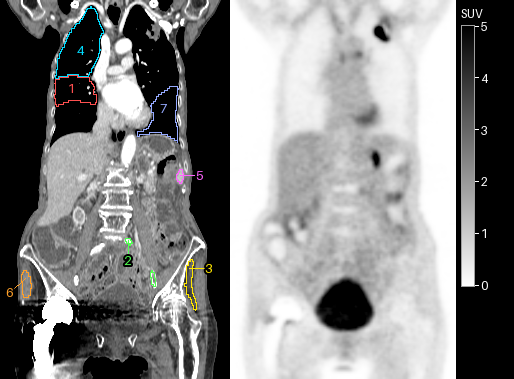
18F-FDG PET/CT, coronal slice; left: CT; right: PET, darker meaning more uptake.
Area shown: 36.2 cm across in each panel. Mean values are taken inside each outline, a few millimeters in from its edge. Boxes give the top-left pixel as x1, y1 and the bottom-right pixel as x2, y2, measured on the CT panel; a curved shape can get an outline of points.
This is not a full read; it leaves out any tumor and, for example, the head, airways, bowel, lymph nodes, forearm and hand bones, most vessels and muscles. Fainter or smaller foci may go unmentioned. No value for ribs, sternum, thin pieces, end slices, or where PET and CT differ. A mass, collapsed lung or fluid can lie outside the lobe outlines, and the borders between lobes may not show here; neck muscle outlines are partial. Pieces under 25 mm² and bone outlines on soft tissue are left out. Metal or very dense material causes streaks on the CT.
The plane lies in the middle of the trunk.
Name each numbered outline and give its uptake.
1: right middle lobe, SUVmean 0.3, well below the liver
2: left iliac artery
3: left gluteus minimus, SUVmean 0.9
4: right upper lobe, SUVmean 0.3, well below the liver
5: spleen
6: right gluteus medius, SUVmean 0.7
7: left lower lobe, SUVmean 0.4, well below the liver
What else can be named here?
Urinary bladder: x1=106 y1=317 x2=139 y2=331; peak above SUV 5, the top of the scale
Right kidney: x1=73 y1=206 x2=84 y2=224; SUVmean 2.2, above the liver
Liver: x1=38 y1=133 x2=92 y2=224 and x1=106 y1=143 x2=112 y2=153; SUVmean 1.8
Right lower lobe: x1=51 y1=101 x2=95 y2=143 and x1=112 y1=135 x2=114 y2=140; SUVmean 0.4, well below the liver
Left upper lobe: x1=123 y1=6 x2=177 y2=104; SUVmean 0.4, well below the liver
Pancreas: x1=144 y1=174 x2=154 y2=190; SUVmean 1.5, below the liver
Stomach: x1=139 y1=135 x2=173 y2=170; SUVmean 2.0; in or next to it: peak above SUV 5, the top of the scale
Myocardium: x1=126 y1=105 x2=150 y2=128; SUVmean 2.2, above the liver
Left atrium: x1=103 y1=77 x2=140 y2=119; SUVmean 1.5, below the liver
Right atrium: x1=96 y1=101 x2=115 y2=123; SUVmean 1.4, below the liver
Left ventricle: x1=130 y1=109 x2=140 y2=119
Aorta: x1=120 y1=135 x2=135 y2=166 and x1=115 y1=39 x2=131 y2=53; SUVmean 1.6, similar to the liver
Right iliac artery: x1=90 y1=244 x2=103 y2=254 and x1=74 y1=276 x2=77 y2=282
Left iliac vein: x1=115 y1=240 x2=125 y2=249
Left external iliac or femoral vein: x1=151 y1=287 x2=155 y2=294
Right external iliac vein: x1=73 y1=285 x2=77 y2=292
Right iliac vein: x1=98 y1=236 x2=103 y2=241
Inferior vena cava: x1=92 y1=118 x2=110 y2=175; SUVmean 1.4, below the liver
Portal and splenic vein: x1=78 y1=174 x2=85 y2=179
Pulmonary artery: x1=106 y1=56 x2=133 y2=74; SUVmean 1.6, similar to the liver
Left gluteus medius: x1=195 y1=253 x2=204 y2=309; SUVmean 0.7
Right gluteus minimus: x1=29 y1=263 x2=42 y2=299; SUVmean 0.5
Left iliopsoas: outline 136,199 136,204 154,242 154,252 160,268 171,265 187,244 185,256 162,286 158,286 155,272 148,264 139,243 135,219; SUVmean 1.3
Right iliopsoas: outline 97,199 99,199 96,206 97,220 89,249 83,262 73,272 69,288 65,288 45,267 41,259 44,259 57,270 66,270 71,267 88,214; SUVmean 1.2
Left ilium and acetabulum: outline 192,236 198,236 203,242 203,247 195,250 185,265 181,285 185,301 170,299 158,308 156,311 157,318 153,320 153,308 151,307 153,298 165,286 186,256; SUVmean 0.7
Left inferior pubic (ischiopubic) ramus: x1=128 y1=334 x2=136 y2=346
Right hip bone: outline 24,244 30,244 39,262 74,296 77,303 70,308 72,310 70,322 68,322 67,315 63,309 45,307 47,297 45,283 37,266 25,256 20,256 20,251; SUVmean 0.6
Right inferior pubic (ischiopubic) ramus: x1=97 y1=336 x2=103 y2=346
Left clavicle: x1=149 y1=0 x2=157 y2=7
Right clavicle: x1=71 y1=0 x2=77 y2=7
Left femur: x1=159 y1=298 x2=200 y2=378; SUVmean 0.4
Right femur: x1=33 y1=298 x2=72 y2=378; SUVmean 0.1
Left humerus: x1=184 y1=0 x2=207 y2=18; SUVmean 0.4
Right humerus: x1=21 y1=0 x2=44 y2=20; SUVmean 0.5
Vertebrae (parts of four levels): x1=104 y1=169 x2=129 y2=185 and x1=101 y1=189 x2=132 y2=209 and x1=98 y1=210 x2=130 y2=232 and x1=106 y1=235 x2=119 y2=239; SUVmean 1.2
Right ribs: x1=74 y1=11 x2=83 y2=22 and x1=62 y1=34 x2=66 y2=40 and x1=55 y1=54 x2=56 y2=61 and x1=52 y1=71 x2=55 y2=78 and x1=50 y1=90 x2=54 y2=97 and x1=51 y1=107 x2=54 y2=115 and x1=50 y1=126 x2=55 y2=134 and x1=45 y1=144 x2=48 y2=151 and x1=43 y1=167 x2=45 y2=172
Left ribs: x1=145 y1=9 x2=154 y2=20 and x1=165 y1=32 x2=168 y2=38 and x1=175 y1=51 x2=178 y2=57 and x1=177 y1=66 x2=180 y2=72 and x1=178 y1=83 x2=181 y2=89 and x1=177 y1=96 x2=180 y2=106 and x1=176 y1=114 x2=180 y2=125 and x1=179 y1=139 x2=183 y2=147 and x1=184 y1=161 x2=187 y2=170 and x1=182 y1=186 x2=185 y2=192
Increased uptake in or close to the urinary bladder lies at x1=87 y1=295 x2=141 y2=329; peak above SUV 5, the top of the scale.
There is a focus of increased uptake in the left lung field, in or next to the left upper lobe (peak above SUV 5, the top of the scale), at x1=144 y1=17 x2=158 y2=40.
There is increased uptake at x1=95 y1=280 x2=133 y2=294 (peak above SUV 5, the top of the scale).